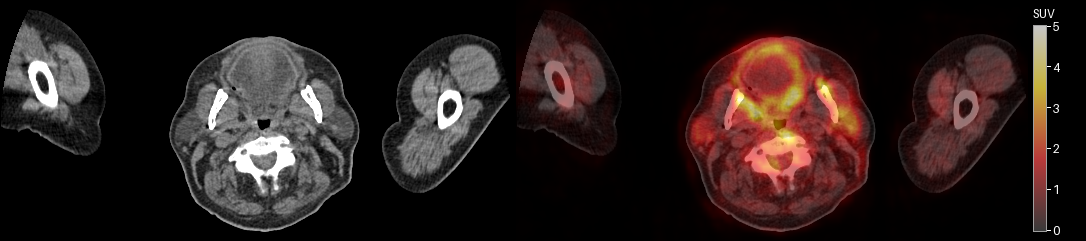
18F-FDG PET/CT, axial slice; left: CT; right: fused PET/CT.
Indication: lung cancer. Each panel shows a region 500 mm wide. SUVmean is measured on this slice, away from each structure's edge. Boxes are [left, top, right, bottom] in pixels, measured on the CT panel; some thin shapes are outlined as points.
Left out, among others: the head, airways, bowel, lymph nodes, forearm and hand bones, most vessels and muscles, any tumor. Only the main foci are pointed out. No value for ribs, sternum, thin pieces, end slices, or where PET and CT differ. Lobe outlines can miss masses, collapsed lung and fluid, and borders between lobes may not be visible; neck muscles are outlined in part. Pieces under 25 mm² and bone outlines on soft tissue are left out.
Level of the upper cervical spine.
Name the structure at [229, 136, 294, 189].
Cervical vertebra, mean SUV 2.4.
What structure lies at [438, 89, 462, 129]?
Left humerus, mean SUV 0.5.
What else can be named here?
Right humerus: [28, 59, 57, 108]; mean SUV 0.8
Increased uptake at the level of the upper neck, near the midline, next to the spine covers [219, 57, 286, 139] (SUV up to 4.7 here). Focal uptake at the level of the upper neck, over 4 cm in front of the spine, left of the midline, at [302, 79, 315, 100]: SUV up to 4.2 here. A focus of increased uptake lies at the level of the upper neck, over 4 cm in front of the spine, near the midline, at [244, 44, 267, 54]; SUV up to 3.5 here. Focal uptake at the level of the upper neck, far left of the midline, at [320, 108, 337, 128]: SUV up to 3.2 here.